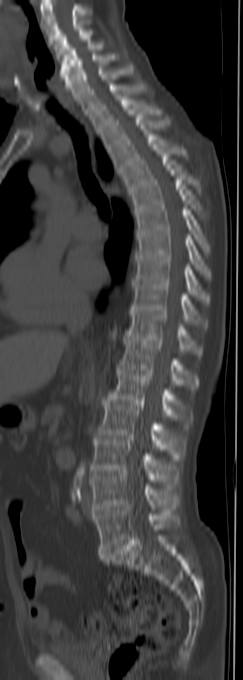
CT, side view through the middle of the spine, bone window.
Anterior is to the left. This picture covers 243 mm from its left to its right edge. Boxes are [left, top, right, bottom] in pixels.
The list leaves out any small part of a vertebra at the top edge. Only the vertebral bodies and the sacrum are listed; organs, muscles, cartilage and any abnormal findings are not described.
The C2 vertebra is at [41, 0, 55, 29] (cut by the top edge). C3: [47, 25, 59, 39]. C4: [55, 38, 67, 54]. C5 at [63, 53, 76, 64]. The C6 vertebra is at [64, 64, 82, 81]. C7: [72, 79, 87, 95]. The T1 vertebra is at [81, 93, 99, 110]. T2: [92, 109, 113, 129]. The T3 vertebra is at [102, 125, 123, 145]. The T4 vertebra is at [112, 145, 136, 169]. T5 at [122, 164, 153, 189]. T6 at [131, 185, 162, 209]. T7 at [136, 210, 168, 234]. T8 at [137, 234, 170, 259]. T9 at [137, 260, 169, 284]. T10 at [134, 285, 167, 309]. T11 at [130, 315, 165, 339]. T12 at [121, 340, 159, 369]. L1 at [113, 370, 149, 399]. L2 at [100, 400, 143, 434]. L3 at [93, 440, 130, 474]. L4 at [92, 475, 126, 509]. The L5 vertebra is at [97, 510, 130, 546]. The sacrum and coccyx are at [107, 535, 203, 664].